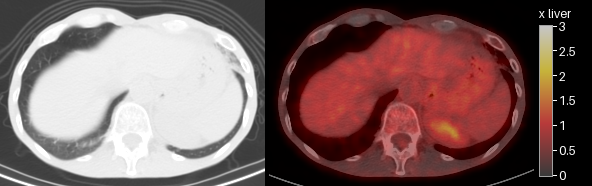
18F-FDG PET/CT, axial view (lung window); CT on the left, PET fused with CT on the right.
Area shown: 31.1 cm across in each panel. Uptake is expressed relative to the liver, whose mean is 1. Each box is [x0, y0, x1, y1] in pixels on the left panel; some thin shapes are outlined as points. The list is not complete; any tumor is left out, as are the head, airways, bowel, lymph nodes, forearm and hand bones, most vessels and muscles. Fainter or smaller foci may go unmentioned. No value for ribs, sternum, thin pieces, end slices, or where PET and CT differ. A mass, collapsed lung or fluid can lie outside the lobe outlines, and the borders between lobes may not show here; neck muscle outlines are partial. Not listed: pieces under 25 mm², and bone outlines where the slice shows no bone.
Lower chest and upper abdomen.
Anatomy and uptake:
Left kidney: [164, 121, 181, 137]
Liver: [35, 30, 198, 131]; here 1.0 times the whole liver's mean
Left lower lobe: outline 234,71 243,78 247,95 241,123 234,135 217,150 201,157 189,158 168,149 168,145 189,150 201,148 217,142 231,131 239,120 243,106 242,88
Right lower lobe: outline 40,48 73,51 40,74 28,98 29,123 41,135 53,138 54,143 59,140 76,141 94,131 101,123 111,101 127,91 113,108 106,131 98,137 99,140 102,138 100,144 88,153 70,159 56,157 35,141 23,127 18,106 22,74; mean uptake 0.3 times the liver's
Right middle lobe: [43, 22, 118, 50]; mean uptake 0.2 times the liver's
Spleen: [167, 90, 239, 139]; mean uptake 0.8 times the liver's
Stomach: [162, 59, 222, 112]; mean uptake 1.0 times the liver's
Aorta: [130, 82, 153, 102]; mean uptake 0.8 times the liver's
Inferior vena cava: [107, 78, 124, 89]
Left deep back muscles: [138, 153, 185, 175]; mean uptake 0.3 times the liver's
Right deep back muscles: [82, 152, 125, 173]; mean uptake 0.3 times the liver's
Vertebrae (parts of two levels): [111, 102, 151, 158] and [119, 148, 143, 174]; mean uptake 0.9 times the liver's
Right ribs: [19, 61, 26, 74] and [13, 88, 18, 101] and [16, 115, 21, 130] and [35, 144, 48, 157] and [77, 156, 90, 160]
Left ribs: [221, 37, 235, 49] and [241, 59, 249, 71] and [246, 84, 251, 95] and [243, 110, 248, 124] and [216, 144, 229, 156] and [172, 154, 184, 159]